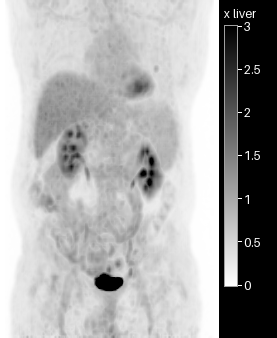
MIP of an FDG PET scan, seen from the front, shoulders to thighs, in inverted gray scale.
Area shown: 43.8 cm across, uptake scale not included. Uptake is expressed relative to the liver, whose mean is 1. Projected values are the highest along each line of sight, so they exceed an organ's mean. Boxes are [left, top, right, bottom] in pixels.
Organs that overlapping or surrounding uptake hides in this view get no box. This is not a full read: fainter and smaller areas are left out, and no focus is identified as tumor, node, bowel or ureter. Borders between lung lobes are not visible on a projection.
From top to bottom:
- Heart: [86, 59, 155, 108]; up to 2.1 x liver
- Liver: [33, 73, 129, 165]; around 1.1 on the scale as projected
- Spleen: [129, 102, 177, 178]; around 0.8 on the scale as projected
- Right kidney: [53, 120, 90, 188]; up to 2.8 x liver
- Left kidney: [130, 142, 163, 203]; peak above the display maximum of 3 x liver
- Bladder: [92, 269, 124, 293]; peak above the display maximum of 3 x liver